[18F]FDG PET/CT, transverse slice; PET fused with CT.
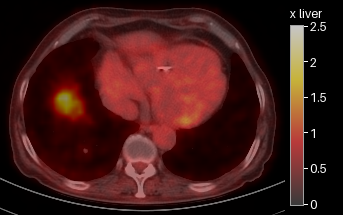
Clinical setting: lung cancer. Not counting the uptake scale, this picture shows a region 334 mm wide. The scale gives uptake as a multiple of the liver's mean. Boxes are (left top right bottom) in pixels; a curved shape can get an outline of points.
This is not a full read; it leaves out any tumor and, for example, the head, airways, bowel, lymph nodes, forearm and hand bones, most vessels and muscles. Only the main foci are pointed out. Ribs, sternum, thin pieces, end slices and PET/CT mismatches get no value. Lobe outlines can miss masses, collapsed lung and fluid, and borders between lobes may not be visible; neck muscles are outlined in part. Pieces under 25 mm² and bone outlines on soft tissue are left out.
Level of the lung bases and upper abdomen.
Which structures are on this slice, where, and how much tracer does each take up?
[{"structure": "liver", "location": "(121 32 157 46)"}, {"structure": "left lower lobe", "location": "(163 107 258 179)", "uptake": "mean uptake 0.2 times the liver's"}, {"structure": "right lower lobe", "location": "(24 68 137 179)", "uptake": "mean uptake 0.3 times the liver's"}, {"structure": "right middle lobe", "location": "(37 41 95 83)", "uptake": "mean uptake 0.3 times the liver's"}, {"structure": "left upper lobe", "location": "(223 55 258 114)", "uptake": "mean uptake 0.2 times the liver's"}, {"structure": "myocardium", "location": "outline 206,63 217,64 227,78 226,92 213,113 193,126 178,126 159,117 152,105 153,91 157,86 177,69", "uptake": "mean uptake 0.9 times the liver's"}, {"structure": "right atrium", "location": "(99 60 143 114)", "uptake": "mean uptake 0.9 times the liver's"}, {"structure": "left ventricle", "location": "(162 72 221 116)", "uptake": "mean uptake 0.9 times the liver's"}, {"structure": "right ventricle", "location": "(130 44 216 90)", "uptake": "mean uptake 0.8 times the liver's"}, {"structure": "aorta", "location": "(153 125 176 150)", "uptake": "mean uptake 0.8 times the liver's"}, {"structure": "inferior vena cava", "location": "(115 105 136 119) and (104 101 113 111)"}, {"structure": "left deep back muscles", "location": "(145 179 182 195)", "uptake": "mean uptake 0.4 times the liver's"}, {"structure": "right deep back muscles", "location": "(98 177 135 193)", "uptake": "mean uptake 0.4 times the liver's"}, {"structure": "vertebrae (parts of two levels)", "location": "(127 136 143 142) and (127 155 153 162) and (126 161 133 171) and (144 164 153 171) and outline 153,170 154,173 145,178 142,183 143,196 137,196 138,185 134,178 126,172 131,171 141,175"}, {"structure": "right ribs", "location": "(20 81 27 100) and (22 135 38 162) and (65 180 88 189)"}, {"structure": "left ribs", "location": "(256 85 263 107) and (244 139 259 167) and (188 184 213 191)"}]
Focal uptake in the right lung field, at (56 91 77 113): peak uptake 2.2 times the liver's mean.